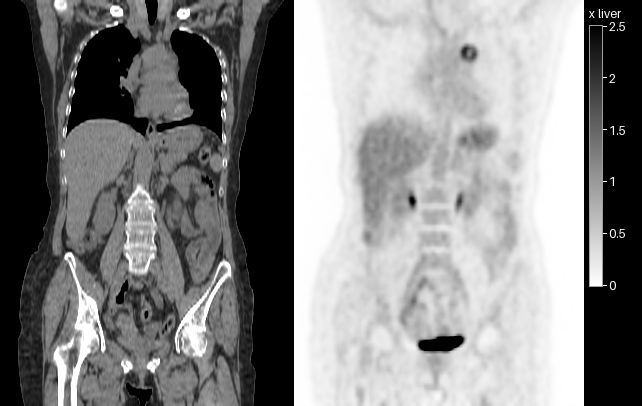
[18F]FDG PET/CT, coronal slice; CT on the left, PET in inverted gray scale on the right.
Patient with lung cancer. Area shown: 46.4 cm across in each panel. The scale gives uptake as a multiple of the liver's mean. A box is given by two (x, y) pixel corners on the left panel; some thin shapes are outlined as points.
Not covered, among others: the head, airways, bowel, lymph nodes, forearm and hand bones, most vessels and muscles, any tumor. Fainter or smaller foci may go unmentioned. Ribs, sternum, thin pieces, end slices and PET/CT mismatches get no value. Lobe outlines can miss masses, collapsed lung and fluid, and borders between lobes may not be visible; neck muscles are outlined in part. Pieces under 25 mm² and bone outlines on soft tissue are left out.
The plane lies in the middle of the trunk.
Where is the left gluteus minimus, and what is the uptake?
At (208, 294)-(222, 339); about 0.3 x liver.
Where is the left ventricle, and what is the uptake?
At (166, 97)-(183, 115); about 0.7 x liver.
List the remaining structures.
Left iliac bone and acetabulum: outline (220, 262) (228, 262) (230, 265) (230, 277) (226, 277) (222, 281) (209, 303) (204, 322) (205, 330) (201, 330) (200, 333) (195, 330) (194, 333) (188, 333) (187, 336) (183, 336) (179, 340) (177, 352) (175, 349) (176, 331) (187, 312) (207, 293) (207, 290) (215, 280); about 0.5 x liver
Spleen: (210, 153)-(220, 171); about 0.6 x liver
Left ribs: (179, 25)-(190, 33) and (203, 37)-(208, 43) and (215, 50)-(220, 55) and (220, 59)-(224, 68) and (222, 75)-(226, 83) and (221, 91)-(226, 102) and (221, 109)-(225, 121) and (222, 134)-(225, 143) and (223, 159)-(226, 168) and (219, 187)-(222, 196)
Bladder: (119, 340)-(164, 349); peak above the display maximum of 2.5 x liver
Lower lobe of the left lung: outline (208, 97) (210, 100) (220, 100) (220, 136) (211, 127) (207, 127) (206, 124) (174, 124) (173, 127) (164, 127) (163, 130) (157, 130) (157, 125) (170, 125) (171, 122) (182, 122) (183, 119) (190, 119) (193, 115) (195, 103) (199, 103) (200, 100) (207, 100); about 0.2 x liver
Upper lobe of the left lung: (171, 31)-(222, 105); about 0.3 x liver
IVC: (135, 112)-(140, 118) and (130, 153)-(132, 158)
Left clavicle: (178, 9)-(189, 18)
Right iliac bone and acetabulum: outline (65, 253) (71, 253) (73, 256) (74, 268) (80, 286) (95, 303) (104, 340) (103, 352) (100, 340) (95, 339) (88, 330) (76, 330) (75, 325) (79, 308) (78, 290) (72, 277) (70, 265) (64, 258); about 0.6 x liver
Right femur: (54, 328)-(98, 405); about 0.4 x liver
Right clavicle: (111, 6)-(122, 18)
Left atrium: (140, 84)-(173, 111); about 0.7 x liver
Left femur: (182, 331)-(206, 358); about 0.2 x liver
Right iliac vein: outline (121, 262) (126, 262) (126, 268) (111, 296) (111, 284) (113, 283); about 0.8 x liver
Liver: (66, 119)-(142, 236); mean uptake on this slice 1.1 times the whole liver's mean
Left kidney: (174, 200)-(179, 208)
Right adrenal: (126, 156)-(132, 168)
Vertebrae (parts of four levels): (129, 184)-(151, 202) and (126, 209)-(155, 227) and (124, 228)-(154, 246) and (126, 253)-(153, 268); about 0.8 x liver
Left iliac vein: outline (152, 259) (158, 262) (172, 294) (173, 302) (168, 299) (163, 289) (163, 284) (157, 275) (152, 274) (150, 271) (149, 265)
Left pubis: (146, 359)-(159, 371)
Right humerus: (55, 0)-(66, 11)
Right gluteus minimus: (57, 287)-(77, 343); about 0.3 x liver
Left iliopsoas muscle: outline (158, 215) (161, 215) (162, 224) (170, 237) (180, 265) (183, 293) (187, 294) (190, 287) (201, 287) (202, 284) (207, 283) (209, 278) (212, 278) (211, 286) (208, 287) (206, 293) (185, 314) (180, 314) (176, 303) (168, 293) (166, 278) (160, 261) and (200, 359)-(210, 380); about 0.3 x liver
Lower lobe of the right lung: (67, 91)-(146, 133); about 0.3 x liver
Right gluteus medius: (43, 262)-(69, 349); about 0.3 x liver
Upper lobe of the right lung: (75, 25)-(139, 90); about 0.2 x liver
Right atrium: (136, 109)-(143, 115)
Right kidney: (93, 194)-(115, 233)
Left gluteus medius: (222, 278)-(236, 343); about 0.2 x liver
Right pubis: (121, 359)-(132, 371)
Heart muscle: (165, 94)-(191, 121)
Right iliopsoas muscle: outline (120, 209) (123, 215) (121, 252) (112, 283) (108, 284) (102, 302) (97, 305) (92, 297) (85, 293) (76, 269) (77, 265) (84, 265) (88, 274) (92, 275) (96, 281) (99, 281) (103, 287) (105, 286) (100, 268) (100, 259); about 0.4 x liver
Middle lobe of the right lung: (79, 81)-(129, 99); about 0.3 x liver
Left lobe of the thyroid: (157, 0)-(166, 21)
Left adrenal: (157, 162)-(158, 168)
Stomach with its contents: (155, 125)-(202, 152); about 1.1 x liver
Pancreas: (160, 153)-(186, 174); about 0.7 x liver
Right lobe of the thyroid: (135, 0)-(146, 21); about 0.5 x liver
Pulmonary artery: (141, 66)-(173, 80); about 0.7 x liver
Aorta: (137, 147)-(153, 183) and (144, 47)-(165, 65); about 0.8 x liver
Right ribs: (107, 22)-(116, 27) and (91, 31)-(96, 36) and (80, 44)-(85, 49) and (75, 56)-(80, 61) and (71, 72)-(76, 77) and (69, 87)-(73, 96) and (66, 106)-(69, 115) and (63, 128)-(66, 136) and (61, 150)-(63, 155) and (62, 178)-(66, 183)
Increased uptake in or close to the right kidney lies at (116, 197)-(120, 205); peak above the display maximum of 2.5 x liver.
A focus of increased uptake lies in the chest, left of the midline, next to the upper lobe of the left lung, at (168, 47)-(181, 58); up to 2.2 x liver.